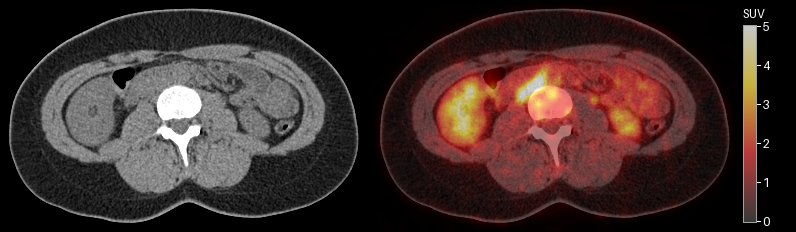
PET/CT with FDG, transverse slice; CT on the left, PET fused with CT on the right.
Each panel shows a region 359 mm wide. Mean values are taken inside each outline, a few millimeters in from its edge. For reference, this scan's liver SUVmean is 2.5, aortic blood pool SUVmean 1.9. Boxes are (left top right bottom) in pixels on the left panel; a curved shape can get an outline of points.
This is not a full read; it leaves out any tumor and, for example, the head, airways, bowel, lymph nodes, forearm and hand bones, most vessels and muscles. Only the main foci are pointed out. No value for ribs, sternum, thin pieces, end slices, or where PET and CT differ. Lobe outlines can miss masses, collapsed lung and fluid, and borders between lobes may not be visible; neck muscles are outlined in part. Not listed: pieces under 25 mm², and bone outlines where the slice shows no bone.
Abdominal level.
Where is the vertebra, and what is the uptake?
At (157 86 201 118) and outline 162,128 171,129 179,136 185,134 189,128 198,128 198,135 191,136 185,146 187,164 179,145 173,139 165,138 160,132; SUVmean about 2.3.
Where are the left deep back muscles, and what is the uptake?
At (191 136 247 185); SUVmean about 0.8.
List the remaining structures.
Aorta: (172 65 190 82)
Right kidney: (66 80 113 142); SUVmean about 3.3, above the liver
Right psoas: (123 100 155 135); SUVmean about 1.4
Left kidney: (240 111 268 136); SUVmean about 3.0, above the liver
Right deep back muscles: (120 142 181 190); SUVmean about 0.9
Left psoas: (203 93 235 128); SUVmean about 0.8
Increased uptake in or close to the right kidney lies at (85 86 102 132); peak SUV 4.8 in this picture.
There is increased uptake at (147 74 173 100) (peak over SUV 5, where the scale ends).